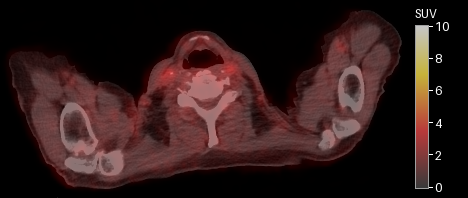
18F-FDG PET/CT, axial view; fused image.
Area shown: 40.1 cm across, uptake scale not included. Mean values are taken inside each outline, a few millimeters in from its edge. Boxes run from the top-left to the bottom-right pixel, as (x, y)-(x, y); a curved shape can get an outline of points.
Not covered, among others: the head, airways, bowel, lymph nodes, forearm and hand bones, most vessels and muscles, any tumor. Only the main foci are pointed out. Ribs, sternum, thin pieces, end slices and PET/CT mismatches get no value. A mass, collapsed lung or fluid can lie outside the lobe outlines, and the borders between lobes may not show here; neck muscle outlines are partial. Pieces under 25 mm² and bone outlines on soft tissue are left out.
Level of the lower cervical spine.
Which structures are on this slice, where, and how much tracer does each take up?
The left deep back muscles (part) are at (219, 119)-(240, 145), SUVmean about 1.4. Right deep back muscles (part), (177, 122)-(203, 147), SUVmean about 1.4. Left clavicle: (319, 131)-(334, 148). Right clavicle, (98, 151)-(123, 174), SUVmean about 0.9. Left humerus, (338, 65)-(363, 113), SUVmean about 0.7. Right humerus (60, 102)-(97, 154): SUVmean about 0.9. Left scapula (333, 116)-(359, 136): SUVmean about 0.7. The right scapula is at (66, 150)-(99, 172), SUVmean about 0.8. The cervical vertebrae (parts of three levels) are at (198, 71)-(208, 75) and (188, 75)-(228, 97) and outline (229, 91) (238, 94) (215, 117) (213, 129) (216, 142) (210, 146) (207, 121) (193, 106) (180, 104) (178, 97) (186, 95) (199, 108) (209, 111), SUVmean about 1.7.